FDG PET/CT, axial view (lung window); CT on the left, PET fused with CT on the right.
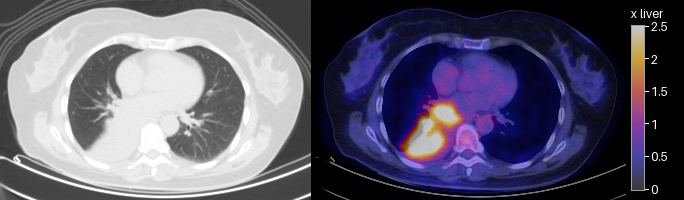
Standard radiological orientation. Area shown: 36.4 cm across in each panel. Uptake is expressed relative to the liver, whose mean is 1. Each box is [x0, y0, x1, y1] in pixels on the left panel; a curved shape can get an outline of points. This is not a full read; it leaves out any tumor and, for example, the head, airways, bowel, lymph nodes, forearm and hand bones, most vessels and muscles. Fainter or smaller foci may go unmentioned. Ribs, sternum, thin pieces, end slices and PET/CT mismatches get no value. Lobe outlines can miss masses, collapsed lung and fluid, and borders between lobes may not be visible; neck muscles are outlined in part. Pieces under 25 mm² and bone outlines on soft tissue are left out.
Thoracic level.
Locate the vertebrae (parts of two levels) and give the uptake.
At [140, 125, 164, 151] and [128, 157, 175, 168] and [152, 168, 155, 173]; about 1.0 x liver.
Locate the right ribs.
At [88, 42, 108, 55] and [66, 75, 73, 87] and [61, 97, 66, 114] and [65, 124, 73, 142] and [86, 158, 108, 168].
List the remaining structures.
Middle lobe of the right lung: [68, 43, 141, 135] and [134, 133, 136, 145] and [125, 147, 133, 155]; about 0.3 x liver
Aorta: [161, 115, 178, 134] and [144, 77, 154, 88]; about 0.8 x liver
Upper lobe of the left lung: [176, 46, 245, 108]; about 0.2 x liver
Right paraspinal muscles: [120, 165, 149, 178]
Right scapula: [51, 127, 70, 151]
Lower lobe of the left lung: [166, 102, 243, 163]; about 0.3 x liver
Left ribs: [212, 48, 231, 62] and [243, 82, 249, 95] and [243, 109, 248, 124] and [230, 134, 239, 151] and [193, 162, 214, 168]
Left scapula: [229, 141, 250, 160]
Upper lobe of the right lung: [69, 116, 88, 146]
Left paraspinal muscles: [157, 165, 187, 178]; about 0.5 x liver
Sternum: [145, 39, 170, 48]
Heart muscle: [163, 67, 201, 102]
Left ventricle: [159, 77, 190, 96]
Left atrium: [132, 90, 178, 116]; about 0.7 x liver
Right ventricle: [144, 53, 184, 74]; about 0.6 x liver
Right atrium: [118, 62, 142, 94]; about 0.8 x liver
Increased uptake in the chest, right of the midline, next to the middle lobe of the right lung and the left atrium covers [86, 103, 146, 159] (peak above the display maximum of 2.5 x liver).